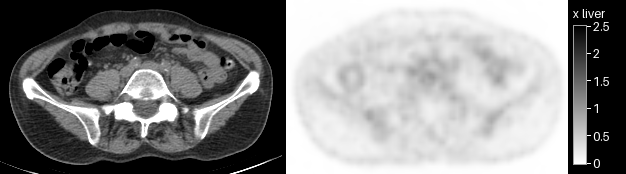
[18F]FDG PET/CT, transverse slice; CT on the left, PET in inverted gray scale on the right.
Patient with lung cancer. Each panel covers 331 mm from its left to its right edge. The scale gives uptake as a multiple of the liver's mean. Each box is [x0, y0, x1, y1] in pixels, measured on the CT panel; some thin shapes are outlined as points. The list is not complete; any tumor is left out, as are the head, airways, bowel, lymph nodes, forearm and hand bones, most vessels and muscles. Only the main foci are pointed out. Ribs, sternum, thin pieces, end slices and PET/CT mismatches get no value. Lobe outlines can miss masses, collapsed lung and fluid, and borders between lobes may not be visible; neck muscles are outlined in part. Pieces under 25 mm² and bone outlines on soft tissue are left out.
Pelvis.
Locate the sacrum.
At [102, 105, 122, 113].
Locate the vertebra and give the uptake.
At [123, 70, 173, 99] and outline 127,108 130,108 130,111 137,119 142,119 143,120 147,120 148,119 153,118 160,112 160,109 161,108 164,108 169,113 171,119 170,120 168,119 164,119 163,120 160,120 159,121 152,121 150,122 148,124 146,128 146,134 144,136 142,136 142,124 138,119 135,119 134,120 128,120 125,118 119,118 121,113; about 0.7 x liver.
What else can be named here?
Right gluteus medius: outline 39,101 73,115 83,128 83,137 78,137 61,124; about 0.3 x liver
Left iliac bone: outline 252,72 258,75 256,89 216,112 210,119 205,135 201,138 197,136 197,111 230,97; about 0.6 x liver
Right iliacus muscle: [57, 99, 85, 105]
Left iliacus muscle: [204, 100, 215, 105]
Right psoas muscle: [86, 70, 120, 98]; about 0.3 x liver
Left gluteus medius: outline 243,96 246,98 242,107 223,126 212,131 210,127 214,117; about 0.3 x liver
Right iliac vein: [120, 65, 133, 77]
Right iliac bone: outline 29,78 47,95 63,104 95,109 98,113 97,142 92,144 89,141 83,124 73,113 43,99 29,98 23,87 24,81; about 0.6 x liver
Left psoas muscle: [170, 67, 199, 96]; about 0.2 x liver
Left iliac artery: [161, 61, 170, 70]
Right paraspinal muscles: [102, 121, 138, 152]; about 0.3 x liver
Left iliac vein: [142, 61, 161, 71]
Right iliac artery: [129, 57, 139, 64]
Left paraspinal muscles: [151, 125, 193, 151]; about 0.3 x liver